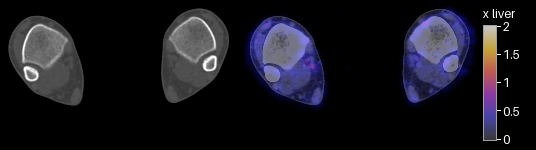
18F-FDG PET/CT, axial slice (bone window); left: CT; right: fused PET/CT.
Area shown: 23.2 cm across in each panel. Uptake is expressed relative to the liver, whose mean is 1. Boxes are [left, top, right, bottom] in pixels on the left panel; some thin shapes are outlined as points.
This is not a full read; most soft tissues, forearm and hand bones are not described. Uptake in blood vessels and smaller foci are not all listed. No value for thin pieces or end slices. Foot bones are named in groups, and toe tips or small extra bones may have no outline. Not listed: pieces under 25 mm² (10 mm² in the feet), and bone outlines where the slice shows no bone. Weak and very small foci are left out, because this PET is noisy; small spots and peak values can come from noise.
Lower legs.
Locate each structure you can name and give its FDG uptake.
Left fibula [202, 54, 217, 71]: mean uptake 0.2 times the liver's. Right fibula: [23, 65, 39, 81]. The left tibia is at [169, 16, 216, 63], mean uptake 0.1 times the liver's. Right tibia [21, 23, 67, 70]: mean uptake 0.1 times the liver's.